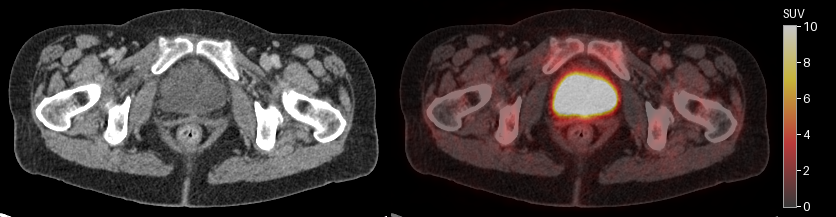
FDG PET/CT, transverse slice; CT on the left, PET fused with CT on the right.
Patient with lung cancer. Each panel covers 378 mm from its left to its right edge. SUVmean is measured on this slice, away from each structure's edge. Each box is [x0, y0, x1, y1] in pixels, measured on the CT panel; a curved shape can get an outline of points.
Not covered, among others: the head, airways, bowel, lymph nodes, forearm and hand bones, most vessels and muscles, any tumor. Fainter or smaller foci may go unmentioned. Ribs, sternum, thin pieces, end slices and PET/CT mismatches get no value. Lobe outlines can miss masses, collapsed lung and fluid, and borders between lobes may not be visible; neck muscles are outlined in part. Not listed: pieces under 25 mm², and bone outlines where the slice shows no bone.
Pelvis.
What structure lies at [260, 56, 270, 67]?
Left femoral vein.
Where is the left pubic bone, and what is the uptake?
At [197, 40, 238, 79]; SUVmean 2.1.
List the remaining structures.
Right femur: [36, 83, 101, 131]; SUVmean 0.7
Left femoral artery: [271, 54, 278, 65]
Right femoral artery: [108, 48, 113, 53]
Left femur: [281, 89, 345, 142]; SUVmean 0.8
Left iliopsoas: [283, 63, 318, 93]; SUVmean 0.9
Left ischium: [254, 102, 281, 150]; SUVmean 1.5
Right ischium: [103, 97, 130, 144]; SUVmean 1.8
Right iliopsoas: [73, 56, 101, 78]; SUVmean 0.8
Urinary bladder: [160, 59, 228, 112]; peak above SUV 10, the top of the scale
Left gluteus maximus: [211, 145, 336, 184]; SUVmean 0.7
Right pubic bone: [151, 37, 192, 73]; SUVmean 2.0
Right gluteus maximus: [46, 133, 167, 175]; SUVmean 0.7